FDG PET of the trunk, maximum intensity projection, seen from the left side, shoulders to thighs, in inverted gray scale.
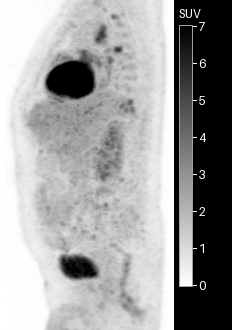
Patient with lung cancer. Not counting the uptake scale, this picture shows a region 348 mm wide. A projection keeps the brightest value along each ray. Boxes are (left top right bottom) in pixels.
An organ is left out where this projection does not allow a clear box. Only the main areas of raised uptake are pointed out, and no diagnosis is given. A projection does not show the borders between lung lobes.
[{"structure": "heart", "location": "(41 52 111 105)", "uptake": "peak above the display maximum of SUV 7"}, {"structure": "liver", "location": "(20 79 131 177)", "uptake": "around SUV 2.5 as projected"}, {"structure": "bladder", "location": "(57 253 102 282)", "uptake": "peak above the display maximum of SUV 7"}, {"structure": "kidney region", "location": "(87 119 125 186)", "uptake": "SUV up to 4.7 here"}]
A focus of increased uptake lies at the level of the chest, at (111 45 123 54); SUV up to 5.7 here. There is a focus of increased uptake at the level of the chest (SUV up to 5.5 here), at (92 23 107 45). There is a focus of increased uptake at the level of the chest (SUV up to 4.8 here), at (74 49 99 59). A focus of increased uptake lies at the level of the chest, at (104 55 114 64); SUV up to 4.3 here. A focus of increased uptake lies at the level of the chest, at (110 14 118 20); SUV up to 4.0 here. Focal uptake at the level of the chest, at (104 47 111 53): SUV up to 3.1 here.